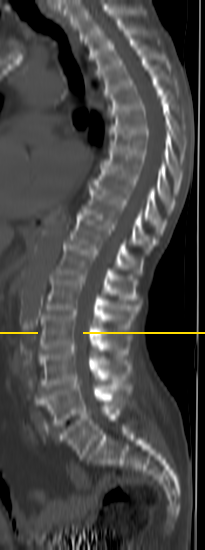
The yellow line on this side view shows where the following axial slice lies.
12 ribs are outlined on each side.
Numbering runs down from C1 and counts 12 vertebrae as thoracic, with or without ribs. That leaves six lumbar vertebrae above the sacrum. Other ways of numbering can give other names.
Level: L3.
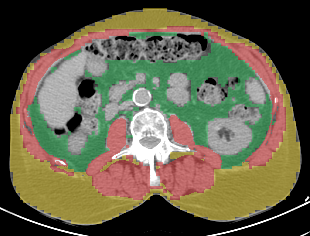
CT, axial slice, soft-tissue window, with three tissues tinted.
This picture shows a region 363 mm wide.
Cross-sectional areas at the third lumbar vertebra:
Yellow: subcutaneous fat, 191 cm²
Green: visceral fat, 134 cm²
Red: skeletal muscle, 141 cm²